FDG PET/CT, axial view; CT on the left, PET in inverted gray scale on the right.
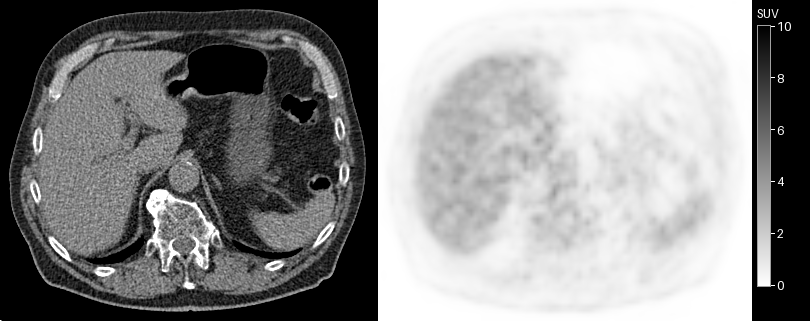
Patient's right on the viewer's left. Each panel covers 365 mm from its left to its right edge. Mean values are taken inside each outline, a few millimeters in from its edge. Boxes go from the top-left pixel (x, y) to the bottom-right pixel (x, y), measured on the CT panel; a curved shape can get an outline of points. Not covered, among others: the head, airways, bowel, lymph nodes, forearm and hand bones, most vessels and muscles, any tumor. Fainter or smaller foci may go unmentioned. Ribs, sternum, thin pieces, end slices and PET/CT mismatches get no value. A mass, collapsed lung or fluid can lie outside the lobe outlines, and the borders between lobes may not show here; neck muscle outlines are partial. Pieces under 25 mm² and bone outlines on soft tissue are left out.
Lower chest and upper abdomen.
Outlined structures:
- Left adrenal gland: (213, 177) to (221, 188)
- Right adrenal gland: (133, 177) to (140, 194)
- Liver: (39, 50) to (187, 254); SUVmean 2.6
- Left lower lobe: (268, 254) to (283, 257)
- Right lower lobe: (94, 240) to (141, 262)
- Spleen: (253, 194) to (333, 250); SUVmean 2.0, below the liver
- Stomach: (165, 43) to (272, 177); SUVmean 0.5, well below the liver
- Aorta: (168, 161) to (198, 191); SUVmean 2.3, similar to the liver
- Inferior vena cava: (137, 158) to (160, 171)
- Portal and splenic vein: (122, 114) to (136, 149)
- Left deep back muscles: (197, 257) to (264, 290); SUVmean 0.7
- Right deep back muscles: (110, 261) to (178, 293); SUVmean 0.9
- Vertebrae (parts of two levels): (152, 195) to (212, 271) and (185, 281) to (193, 288); SUVmean 1.9
- Right ribs: (33, 127) to (41, 151) and (30, 180) to (39, 200) and (48, 237) to (69, 260) and (148, 240) to (155, 248) and (94, 267) to (113, 276)
- Left ribs: (334, 117) to (344, 139) and (341, 163) to (349, 183) and (314, 221) to (333, 245) and (211, 231) to (218, 241) and (265, 260) to (283, 270)